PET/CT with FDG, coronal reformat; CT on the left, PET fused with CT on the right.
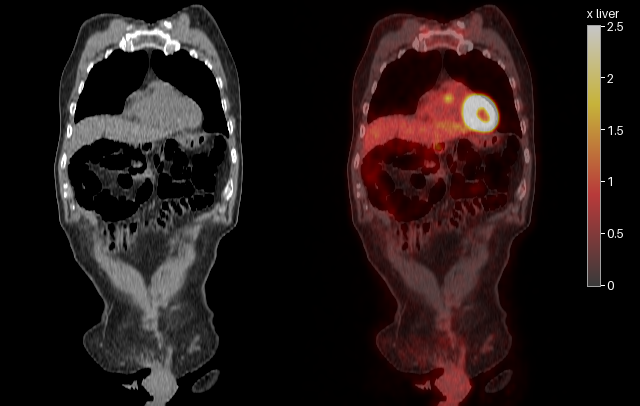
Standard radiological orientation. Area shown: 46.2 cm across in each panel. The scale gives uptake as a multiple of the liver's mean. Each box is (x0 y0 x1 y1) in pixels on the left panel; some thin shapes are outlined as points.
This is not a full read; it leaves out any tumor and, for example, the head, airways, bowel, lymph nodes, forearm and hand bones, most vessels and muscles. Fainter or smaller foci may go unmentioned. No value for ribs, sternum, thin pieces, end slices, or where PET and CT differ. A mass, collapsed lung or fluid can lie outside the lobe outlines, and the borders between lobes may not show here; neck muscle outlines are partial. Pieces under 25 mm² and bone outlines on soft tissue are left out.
The plane lies in the front part of the trunk.
The liver is at (70 116 168 155), mean uptake on this slice 0.9 times the whole liver's mean. The right middle lobe is at (75 84 137 121), mean uptake 0.2 times the liver's. The left upper lobe is at (152 50 227 133), mean uptake 0.2 times the liver's. Right upper lobe (83 50 148 90): mean uptake 0.1 times the liver's. The stomach is at (140 141 154 152) and (176 137 191 146), mean uptake 0.9 times the liver's. Myocardium (169 97 202 127): peak over 2.5 x liver, where the scale ends. Right atrium at (130 91 149 99). The left ventricle is at (176 103 198 124), mean uptake 1.8 times the liver's. Right ventricle (133 81 180 130): mean uptake 0.9 times the liver's. Left clavicle at (165 22 170 27). Sternum: (129 28 167 49). The right ribs are at (105 50 110 58) and (87 62 92 71) and (78 81 82 93) and (70 103 75 115) and (67 125 71 136) and (61 153 65 168). The left ribs are at (189 50 196 58) and (205 59 210 68) and (217 78 221 86) and (222 100 226 111) and (228 122 232 133) and (231 150 235 161).